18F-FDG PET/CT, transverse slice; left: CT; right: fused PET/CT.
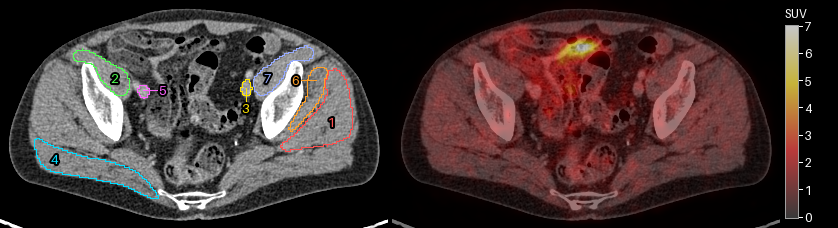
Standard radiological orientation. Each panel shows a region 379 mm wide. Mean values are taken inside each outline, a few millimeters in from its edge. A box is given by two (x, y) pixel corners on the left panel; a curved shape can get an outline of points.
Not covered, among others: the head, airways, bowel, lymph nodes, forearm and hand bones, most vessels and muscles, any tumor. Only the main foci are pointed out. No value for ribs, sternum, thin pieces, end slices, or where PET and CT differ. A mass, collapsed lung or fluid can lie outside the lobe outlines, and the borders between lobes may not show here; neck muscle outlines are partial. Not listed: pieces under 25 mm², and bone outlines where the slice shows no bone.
Pelvic level.
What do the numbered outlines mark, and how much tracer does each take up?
1: left gluteus medius, SUVmean about 1.0
2: right iliopsoas, SUVmean about 1.0
3: left external iliac vein
4: right gluteus maximus, SUVmean about 0.8
5: right external iliac vein
6: left gluteus minimus, SUVmean about 1.0
7: left iliopsoas, SUVmean about 1.0
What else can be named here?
Left external iliac artery: (245, 70)-(253, 78)
Right external iliac artery: (133, 81)-(138, 87)
Left gluteus maximus: outline (347, 138) (350, 155) (343, 166) (291, 175) (242, 197) (234, 195) (243, 179) (268, 162) (280, 156) (310, 155); SUVmean about 0.7
Right gluteus medius: (33, 75)-(79, 144); SUVmean about 1.1
Right gluteus minimus: outline (63, 67) (70, 68) (75, 75) (81, 103) (95, 122) (99, 134) (88, 131) (63, 101) (59, 77); SUVmean about 0.8
Left ilium: (262, 61)-(303, 138); SUVmean about 1.3
Right ilium: (82, 64)-(122, 140); SUVmean about 1.2
Sacrum: (159, 190)-(224, 209); SUVmean about 0.7
There is increased uptake at (169, 40)-(203, 56) (peak over SUV 7, where the scale ends).